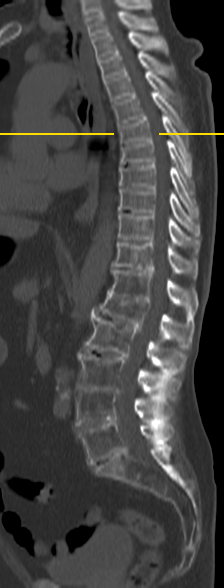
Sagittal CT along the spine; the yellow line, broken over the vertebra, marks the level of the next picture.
The line crosses the T6 vertebral body.
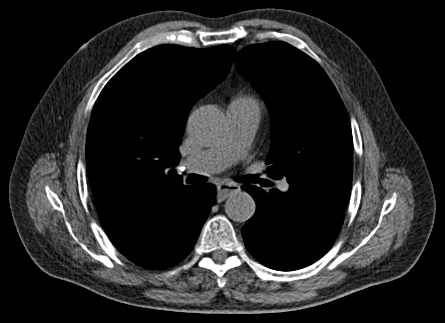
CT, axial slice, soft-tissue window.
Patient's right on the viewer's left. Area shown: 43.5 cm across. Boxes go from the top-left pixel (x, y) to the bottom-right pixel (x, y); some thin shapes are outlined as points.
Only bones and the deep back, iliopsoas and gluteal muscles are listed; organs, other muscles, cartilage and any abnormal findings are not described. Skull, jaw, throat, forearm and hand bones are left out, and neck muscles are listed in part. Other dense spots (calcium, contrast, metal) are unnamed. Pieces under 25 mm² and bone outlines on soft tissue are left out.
[{"structure": "part of T5", "location": "(218, 277) to (225, 285)"}, {"structure": "T6 vertebra", "location": "(201, 216) to (237, 252) and (199, 259) to (240, 275)"}, {"structure": "part of T7", "location": "(227, 257) to (235, 261)"}, {"structure": "left 4th rib", "location": "(296, 40) to (318, 61)"}, {"structure": "left 5th rib", "location": "(352, 119) to (362, 156)"}, {"structure": "left 6th rib", "location": "(349, 183) to (360, 225)"}, {"structure": "left 7th rib", "location": "outline (338, 245) (334, 255) (317, 272) (295, 279) (262, 278) (239, 254) (241, 247) (255, 263) (286, 273) (314, 265)"}, {"structure": "right 4th rib", "location": "outline (136, 45) (143, 50) (138, 51) (104, 83) (91, 108) (85, 111) (99, 80)"}, {"structure": "right 5th rib", "location": "(78, 162) to (88, 211)"}, {"structure": "right 6th rib", "location": "outline (93, 223) (111, 243) (121, 264) (105, 252) (105, 249) (96, 238) (92, 227)"}, {"structure": "right 7th rib", "location": "(182, 250) to (200, 269)"}, {"structure": "sternum", "location": "(199, 28) to (238, 44)"}, {"structure": "left scapula", "location": "outline (393, 195) (395, 195) (394, 205) (382, 216) (377, 228) (366, 242) (336, 265) (329, 267) (337, 257) (354, 249) (377, 226) (385, 201)"}, {"structure": "right scapula", "location": "(67, 222) to (112, 266) and (46, 188) to (64, 214)"}, {"structure": "left deep back muscles", "location": "(227, 269) to (263, 292)"}, {"structure": "right deep back muscles", "location": "(176, 271) to (215, 292)"}]